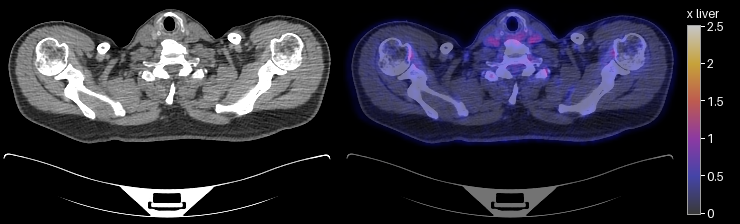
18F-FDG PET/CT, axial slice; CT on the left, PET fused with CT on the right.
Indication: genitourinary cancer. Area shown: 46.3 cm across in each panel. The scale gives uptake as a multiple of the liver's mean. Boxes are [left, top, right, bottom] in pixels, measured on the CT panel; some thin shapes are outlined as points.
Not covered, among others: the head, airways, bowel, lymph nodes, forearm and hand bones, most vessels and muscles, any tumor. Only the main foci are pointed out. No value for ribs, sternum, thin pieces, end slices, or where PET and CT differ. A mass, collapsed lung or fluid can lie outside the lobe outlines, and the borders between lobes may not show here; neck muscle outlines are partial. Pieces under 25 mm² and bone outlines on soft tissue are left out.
Level of the thoracic inlet.
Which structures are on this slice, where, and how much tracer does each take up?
On this slice:
Left thyroid lobe: [185, 30, 188, 34]
Right thyroid lobe: [152, 31, 156, 39]
Left deep back muscles: [177, 78, 197, 104]; mean uptake 0.3 times the liver's
Right deep back muscles: [146, 80, 168, 103]; mean uptake 0.3 times the liver's
Left clavicle: [228, 33, 240, 44]
Right clavicle: [97, 43, 109, 54]
Left humerus: [270, 33, 302, 70]; mean uptake 0.3 times the liver's
Right humerus: [36, 38, 68, 75]; mean uptake 0.3 times the liver's
Left scapula: outline 269,59 286,72 272,75 271,85 255,100 252,108 242,114 233,111 218,111 216,107 218,100 233,100 257,83 258,69; mean uptake 0.3 times the liver's
Right scapula: outline 67,64 81,70 84,75 83,85 87,90 118,103 121,107 121,114 115,114 110,103 86,98 90,95 83,93 80,95 81,100 95,115 94,117 87,116 76,102 64,94 68,81 65,78 55,78 55,75; mean uptake 0.3 times the liver's
Vertebrae (parts of three levels): [162, 43, 184, 54] and outline 181,55 188,62 195,58 198,59 197,63 188,64 191,70 184,75 180,74 185,67 180,62 166,63 159,69 154,64 147,66 143,62 158,63 161,56 175,58 and [142, 69, 164, 80] and [192, 69, 203, 78] and [158, 71, 168, 78] and [166, 83, 174, 103]; mean uptake 0.4 times the liver's